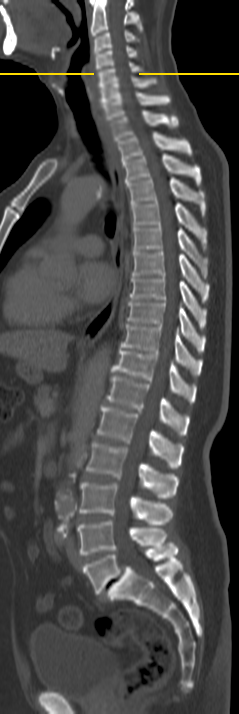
The yellow line on this side view shows where the following axial slice lies.
Level: C5.
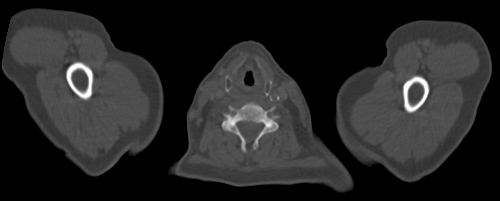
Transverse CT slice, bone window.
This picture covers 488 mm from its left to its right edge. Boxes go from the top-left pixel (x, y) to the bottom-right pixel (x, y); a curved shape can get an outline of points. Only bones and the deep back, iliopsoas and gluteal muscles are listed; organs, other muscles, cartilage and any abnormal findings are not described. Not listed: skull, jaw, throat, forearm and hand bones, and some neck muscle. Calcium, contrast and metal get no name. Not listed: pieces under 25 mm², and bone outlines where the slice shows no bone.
C5 at (221, 105) to (278, 151). Left humerus at (402, 75) to (428, 113). Right humerus at (66, 61) to (93, 100).